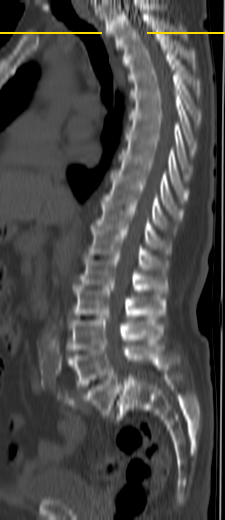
The yellow line on this side view shows where the following axial slice lies.
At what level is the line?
The line crosses the T2 vertebral body.
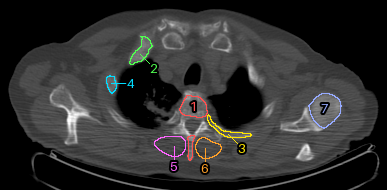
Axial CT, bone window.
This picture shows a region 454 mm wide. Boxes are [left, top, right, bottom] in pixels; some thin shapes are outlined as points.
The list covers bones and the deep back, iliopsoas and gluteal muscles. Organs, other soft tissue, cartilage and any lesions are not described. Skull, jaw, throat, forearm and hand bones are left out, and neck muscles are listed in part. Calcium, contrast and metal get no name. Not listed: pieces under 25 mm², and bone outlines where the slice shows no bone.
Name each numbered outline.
1: T2 vertebra
2: right 1st rib
3: left 3rd rib
4: right 2nd rib
5: right deep back muscles
6: left deep back muscles
7: left humerus
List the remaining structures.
Part of T3: outline 201,118 206,126 218,136 219,140 214,141 208,136 193,134 199,127 202,120 and [169, 115, 190, 136]
Left 1st rib: [248, 62, 263, 86]
Left 2nd rib: [262, 102, 273, 117]
Right 3rd rib: [109, 109, 129, 127] and [169, 111, 178, 122]
Sternum: [199, 22, 220, 36] and [166, 21, 189, 35]
Left clavicle: [209, 32, 233, 52]
Right clavicle: [161, 30, 183, 49]
Left scapula: [280, 106, 322, 133] and [296, 141, 314, 160]
Right scapula: [49, 84, 95, 144]